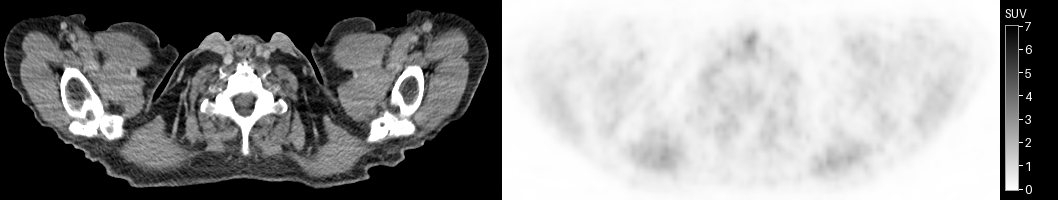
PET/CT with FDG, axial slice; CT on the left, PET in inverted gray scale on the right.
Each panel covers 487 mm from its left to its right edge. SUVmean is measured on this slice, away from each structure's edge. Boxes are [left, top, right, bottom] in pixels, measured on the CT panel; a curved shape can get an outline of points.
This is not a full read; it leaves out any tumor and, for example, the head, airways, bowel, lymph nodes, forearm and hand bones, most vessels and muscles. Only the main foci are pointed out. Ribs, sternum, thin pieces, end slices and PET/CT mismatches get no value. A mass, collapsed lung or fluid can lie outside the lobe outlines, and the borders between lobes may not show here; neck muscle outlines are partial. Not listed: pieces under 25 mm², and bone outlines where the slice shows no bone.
Lower neck.
Anatomy and uptake:
Left deep back muscles (part): [252, 118, 282, 151]; SUVmean about 1.2
Right deep back muscles (part): [204, 116, 236, 146]; SUVmean about 1.2
Left clavicle: [368, 117, 387, 140]
Right clavicle: [100, 115, 123, 138]; SUVmean about 1.1
Left humerus: [386, 66, 423, 118]; SUVmean about 0.6
Right humerus: [61, 68, 103, 121]; SUVmean about 0.6
Left scapula: [383, 109, 414, 136]; SUVmean about 0.7
Right scapula: [70, 116, 102, 136]; SUVmean about 0.6
Vertebrae (parts of three levels): [230, 65, 257, 82] and [219, 69, 225, 77] and [209, 78, 278, 102] and outline 204,100 213,105 216,101 226,100 241,118 248,118 261,100 284,101 286,110 280,114 261,114 252,123 246,135 244,153 242,129 235,118 231,114 204,113 201,110; SUVmean about 0.8
Right rib: [201, 100, 207, 108]